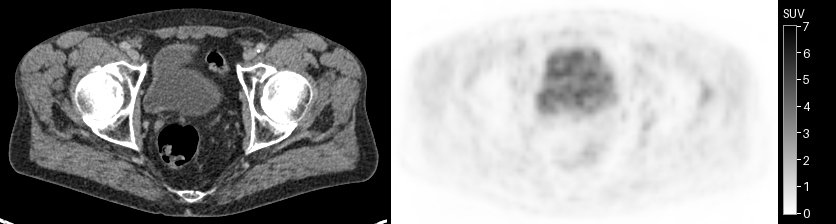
18F-FDG PET/CT, transverse slice; left: CT; right: PET, darker meaning more uptake.
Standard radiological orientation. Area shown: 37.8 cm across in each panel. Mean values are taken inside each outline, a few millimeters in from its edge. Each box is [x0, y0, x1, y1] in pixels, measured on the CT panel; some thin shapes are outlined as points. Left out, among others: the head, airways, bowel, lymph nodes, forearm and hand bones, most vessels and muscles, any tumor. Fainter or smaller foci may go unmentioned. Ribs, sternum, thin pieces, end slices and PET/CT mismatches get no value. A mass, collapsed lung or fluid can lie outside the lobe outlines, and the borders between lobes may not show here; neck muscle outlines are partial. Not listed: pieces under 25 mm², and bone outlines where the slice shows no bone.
Pelvic level.
Structures:
- Urinary bladder: [144, 44, 223, 114]; peak SUV 4.6 in this picture
- Left external iliac or femoral artery: [256, 42, 266, 52]
- Right external iliac or femoral artery: [119, 42, 129, 49]
- Left external iliac or femoral vein: [243, 48, 256, 60]
- Right external iliac or femoral vein: [128, 48, 138, 60]
- Left gluteus maximus: [222, 135, 355, 198]; SUVmean 0.5
- Right gluteus maximus: [33, 136, 159, 200]; SUVmean 0.5
- Left gluteus medius: [313, 88, 352, 141]; SUVmean 0.8
- Right gluteus medius: [23, 75, 62, 134]; SUVmean 0.8
- Left gluteus minimus: outline 324,79 329,79 330,82 326,107 310,129 304,130 302,125 316,104; SUVmean 0.9
- Right gluteus minimus: outline 57,67 62,70 65,98 81,119 81,126 66,117 54,97 53,75; SUVmean 0.7
- Left iliopsoas: [263, 39, 306, 66]; SUVmean 0.8
- Right iliopsoas: [74, 38, 121, 61]; SUVmean 0.8
- Left hip bone around the acetabulum: [237, 64, 296, 154]; SUVmean 0.7
- Right hip bone around the acetabulum: [85, 61, 145, 149]; SUVmean 0.6
- Coccyx or lowest sacrum: [175, 190, 207, 202]
- Left femur: [260, 70, 312, 123]; SUVmean 0.4
- Right femur: [74, 72, 123, 120]; SUVmean 0.3
Increased uptake in or close to the urinary bladder lies at [161, 64, 179, 76], [182, 55, 188, 59] and [183, 90, 196, 98]; brightest of these: peak SUV 4.6 in this picture.